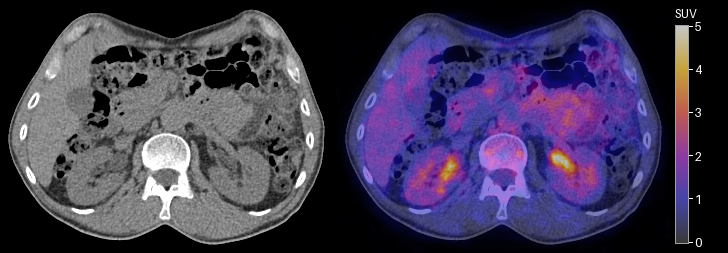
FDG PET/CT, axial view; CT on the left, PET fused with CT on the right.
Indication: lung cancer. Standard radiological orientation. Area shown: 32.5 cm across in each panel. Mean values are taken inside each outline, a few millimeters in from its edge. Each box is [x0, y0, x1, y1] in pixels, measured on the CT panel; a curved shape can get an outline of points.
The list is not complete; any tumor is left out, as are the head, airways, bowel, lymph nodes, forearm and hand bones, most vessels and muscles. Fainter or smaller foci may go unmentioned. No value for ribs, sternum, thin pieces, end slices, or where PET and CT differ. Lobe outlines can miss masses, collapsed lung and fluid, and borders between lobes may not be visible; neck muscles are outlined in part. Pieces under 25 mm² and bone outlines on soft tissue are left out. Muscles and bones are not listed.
Abdominal level.
Structures:
Gallbladder: [66, 87, 91, 116]; SUVmean 1.3
Left kidney: [209, 147, 270, 203]; SUVmean 1.7
Right kidney: [66, 147, 122, 203]; SUVmean 1.9
Liver: outline 83,38 104,38 108,45 94,52 88,64 90,80 87,86 77,86 67,93 65,100 68,108 77,115 77,126 54,158 50,183 42,185 29,163 28,135 32,115 43,93 62,69 66,53; SUVmean 1.5
Pancreas: [119, 78, 165, 109]; SUVmean 1.6
Aorta: [160, 104, 187, 129]; SUVmean 1.3
Inferior vena cava: [125, 109, 151, 131]; SUVmean 0.9
On PET there is increased uptake at [215, 154, 232, 168], in or next to the left kidney (peak above SUV 5, the top of the scale). Increased uptake in or close to the right kidney lies at [110, 163, 116, 171]; peak SUV 4.8 in this picture.